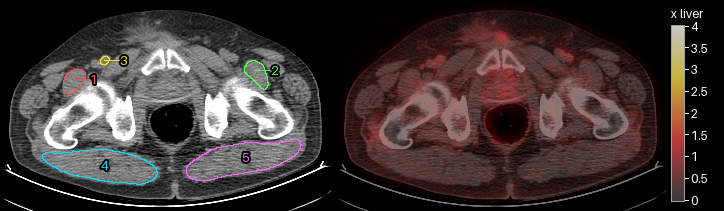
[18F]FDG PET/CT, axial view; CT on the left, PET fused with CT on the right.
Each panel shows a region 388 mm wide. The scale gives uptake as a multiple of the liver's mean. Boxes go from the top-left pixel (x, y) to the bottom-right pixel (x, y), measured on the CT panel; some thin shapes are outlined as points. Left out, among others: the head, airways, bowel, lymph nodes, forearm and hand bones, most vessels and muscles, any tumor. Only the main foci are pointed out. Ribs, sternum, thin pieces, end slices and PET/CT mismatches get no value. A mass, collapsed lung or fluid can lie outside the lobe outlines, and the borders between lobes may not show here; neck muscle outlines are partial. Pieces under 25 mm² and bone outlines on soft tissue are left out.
Pelvis.
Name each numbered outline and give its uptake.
1: right iliopsoas muscle, about 0.5 x liver
2: left iliopsoas muscle, about 0.3 x liver
3: right femoral vein
4: right gluteus maximus, about 0.3 x liver
5: left gluteus maximus, about 0.3 x liver
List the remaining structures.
Left femoral artery: (230, 54) to (237, 61)
Right femoral artery: (91, 60) to (98, 66)
Left femoral vein: (220, 49) to (228, 57)
Left ischium: (205, 95) to (228, 137); about 0.4 x liver
Left pubis: (167, 49) to (189, 71); about 0.4 x liver
Right pelvic bone around the acetabulum: (107, 97) to (134, 140); about 0.4 x liver
Right pubis: (141, 49) to (164, 74); about 0.5 x liver
Left femur: (228, 78) to (292, 138); about 0.2 x liver
Right femur: (44, 81) to (116, 148); about 0.3 x liver